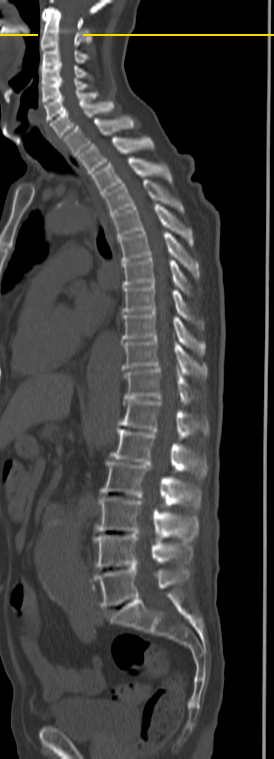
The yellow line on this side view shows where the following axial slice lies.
The line crosses the C2 vertebral body.
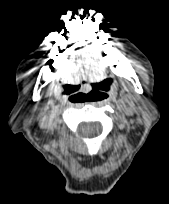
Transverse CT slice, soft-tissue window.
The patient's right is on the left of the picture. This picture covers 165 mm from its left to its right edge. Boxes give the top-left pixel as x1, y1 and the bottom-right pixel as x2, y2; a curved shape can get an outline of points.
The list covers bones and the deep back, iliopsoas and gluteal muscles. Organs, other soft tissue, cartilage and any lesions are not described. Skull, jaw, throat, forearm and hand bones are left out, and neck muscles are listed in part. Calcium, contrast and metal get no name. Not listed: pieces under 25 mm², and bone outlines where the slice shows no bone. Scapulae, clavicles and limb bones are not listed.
C2: x1=62 y1=106 x2=112 y2=154.